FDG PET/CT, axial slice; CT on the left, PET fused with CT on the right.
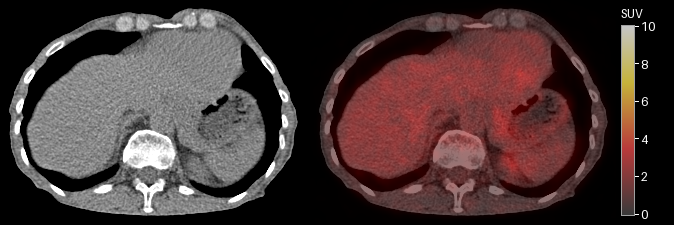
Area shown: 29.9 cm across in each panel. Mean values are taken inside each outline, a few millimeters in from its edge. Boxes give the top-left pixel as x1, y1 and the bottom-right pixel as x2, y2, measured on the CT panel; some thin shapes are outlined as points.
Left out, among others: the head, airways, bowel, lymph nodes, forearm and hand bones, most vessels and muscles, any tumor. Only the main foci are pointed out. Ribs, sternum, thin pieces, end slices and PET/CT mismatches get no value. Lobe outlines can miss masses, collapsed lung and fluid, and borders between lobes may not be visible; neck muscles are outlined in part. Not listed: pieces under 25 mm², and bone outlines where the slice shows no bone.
Level of the lung bases and upper abdomen.
Anatomy and uptake:
Left kidney: x1=191 y1=162 x2=203 y2=175
Liver: x1=26 y1=54 x2=211 y2=176; SUVmean about 2.2
Left lower lobe: outline 246,71 270,73 280,99 277,147 267,169 242,192 214,195 197,185 212,190 231,187 244,179 265,155 268,127 258,97 245,87 234,86 235,80; SUVmean about 0.4, well below the liver
Right lower lobe: outline 66,55 79,56 41,90 22,127 24,102 32,79 48,60 and x1=41 y1=170 x2=112 y2=190; SUVmean about 0.6, well below the liver
Right middle lobe: x1=51 y1=31 x2=136 y2=58; SUVmean about 0.3, well below the liver
Left upper lobe: x1=241 y1=48 x2=265 y2=72
Spleen: x1=204 y1=128 x2=264 y2=181; SUVmean about 1.8, below the liver
Stomach: x1=178 y1=91 x2=257 y2=150; SUVmean about 1.8, below the liver
Myocardium: x1=229 y1=57 x2=239 y2=73 and x1=203 y1=53 x2=208 y2=64 and x1=224 y1=39 x2=231 y2=44
Left ventricle: x1=209 y1=43 x2=233 y2=72; SUVmean about 1.9, similar to the liver
Right ventricle: x1=180 y1=34 x2=227 y2=61; SUVmean about 1.9, similar to the liver
Aorta: x1=149 y1=107 x2=173 y2=130; SUVmean about 1.7, below the liver
Left deep back muscles: x1=154 y1=190 x2=214 y2=213; SUVmean about 0.8
Right deep back muscles: x1=94 y1=188 x2=140 y2=210; SUVmean about 0.7
Sternum: x1=159 y1=23 x2=179 y2=27
Vertebrae (parts of two levels): x1=124 y1=130 x2=174 y2=169 and outline 140,182 148,188 154,184 159,184 162,187 162,190 155,190 151,194 150,212 143,209 144,194 135,187; SUVmean about 1.8
Right ribs: x1=47 y1=42 x2=63 y2=55 and x1=24 y1=70 x2=34 y2=81 and x1=17 y1=99 x2=23 y2=112 and x1=15 y1=119 x2=20 y2=132 and x1=21 y1=148 x2=26 y2=163 and x1=51 y1=184 x2=62 y2=193 and x1=94 y1=185 x2=112 y2=192
Left ribs: x1=261 y1=57 x2=273 y2=72 and x1=278 y1=90 x2=287 y2=101 and x1=281 y1=114 x2=287 y2=126 and x1=280 y1=134 x2=284 y2=147 and x1=266 y1=162 x2=274 y2=176 and x1=179 y1=186 x2=193 y2=193 and x1=229 y1=191 x2=245 y2=201